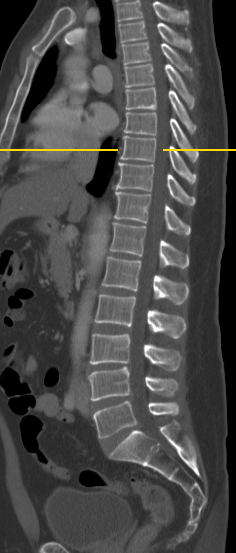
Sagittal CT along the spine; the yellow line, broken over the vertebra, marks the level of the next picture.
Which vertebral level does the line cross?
The line runs through the body of T9.
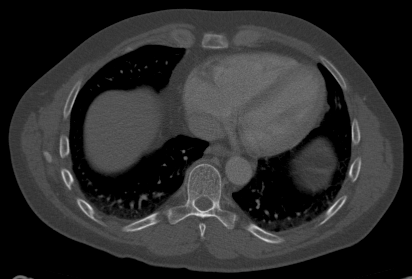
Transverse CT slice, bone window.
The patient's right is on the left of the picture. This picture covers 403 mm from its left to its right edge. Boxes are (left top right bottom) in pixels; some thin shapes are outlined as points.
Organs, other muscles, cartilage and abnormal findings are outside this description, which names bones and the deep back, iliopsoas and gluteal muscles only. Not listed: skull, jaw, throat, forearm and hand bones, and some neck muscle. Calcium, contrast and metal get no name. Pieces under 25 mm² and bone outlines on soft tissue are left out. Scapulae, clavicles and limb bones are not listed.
Structures:
Part of T8: (200 222 205 235)
T9 vertebra: (169 164 234 227)
Left 5th rib: (321 57 345 89)
Left 6th rib: (352 121 359 144)
Left 7th rib: (349 157 360 181)
Left 8th rib: (320 196 345 224)
Left 9th rib: outline 247,222 256,225 267,233 274,234 282,240 277,243 263,240 244,227
Right 5th rib: (64 82 80 118)
Right 6th rib: (60 136 68 156)
Right 7th rib: (61 170 73 189)
Right 8th rib: (77 199 103 224)
Right 9th rib: outline 167,207 172,208 156,223 149,224 142,229 124,229 127,225
Sternum: (201 34 227 48)
Left deep back muscles: (207 221 259 253)
Right deep back muscles: (144 219 197 247)